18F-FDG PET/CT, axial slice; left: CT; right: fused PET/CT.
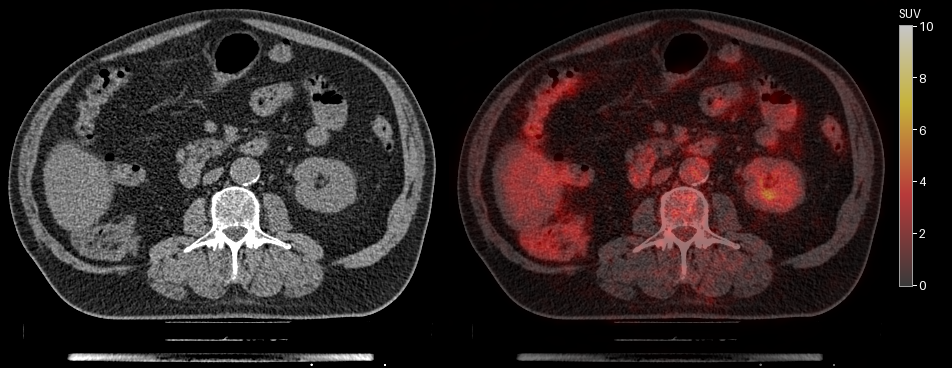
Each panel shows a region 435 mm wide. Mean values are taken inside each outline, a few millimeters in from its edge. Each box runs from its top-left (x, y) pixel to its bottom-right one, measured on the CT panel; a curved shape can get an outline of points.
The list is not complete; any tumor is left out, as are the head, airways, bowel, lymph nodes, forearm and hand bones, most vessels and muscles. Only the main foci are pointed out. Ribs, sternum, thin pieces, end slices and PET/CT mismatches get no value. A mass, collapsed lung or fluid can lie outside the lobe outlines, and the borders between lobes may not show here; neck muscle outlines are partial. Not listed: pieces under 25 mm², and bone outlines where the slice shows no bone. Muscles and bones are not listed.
Abdomen.
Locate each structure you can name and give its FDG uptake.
Left kidney, (294, 157) to (356, 211), SUVmean about 2.9. The liver is at (43, 140) to (113, 231), SUVmean about 2.2. Pancreas (186, 139) to (227, 162): SUVmean about 1.7. Stomach, (212, 31) to (262, 87), SUVmean about 0.2. The aorta is at (229, 157) to (260, 184), SUVmean about 2.8. The inferior vena cava is at (203, 168) to (222, 184).
Increased uptake in or close to the left kidney lies at (312, 188) to (326, 200); peak SUV 5.6 in this picture.